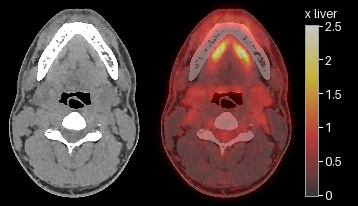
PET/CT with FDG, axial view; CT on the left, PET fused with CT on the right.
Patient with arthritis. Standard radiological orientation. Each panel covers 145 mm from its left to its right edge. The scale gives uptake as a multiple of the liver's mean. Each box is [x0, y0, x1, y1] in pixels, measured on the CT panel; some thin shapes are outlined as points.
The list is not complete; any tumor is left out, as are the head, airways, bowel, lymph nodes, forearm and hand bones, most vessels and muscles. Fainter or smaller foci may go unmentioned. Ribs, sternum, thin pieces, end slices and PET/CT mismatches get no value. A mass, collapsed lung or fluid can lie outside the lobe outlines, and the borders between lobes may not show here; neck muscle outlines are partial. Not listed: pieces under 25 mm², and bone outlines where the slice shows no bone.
Level of the middle cervical spine.
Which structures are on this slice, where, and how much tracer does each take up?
[{"structure": "cervical vertebrae (parts of two levels)", "location": "[64, 111, 85, 130] and [46, 128, 57, 135] and [46, 134, 60, 140] and [81, 134, 100, 143]"}]
Focal uptake at the level of the middle of the neck, over 4 cm in front of the spine, at [82, 44, 96, 63]: peak above the display maximum of 2.5 x liver. A focus of increased uptake lies at the level of the middle of the neck, over 4 cm in front of the spine, near the midline, at [60, 42, 73, 61]; up to 2.3 x liver.